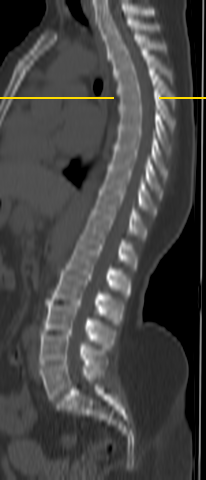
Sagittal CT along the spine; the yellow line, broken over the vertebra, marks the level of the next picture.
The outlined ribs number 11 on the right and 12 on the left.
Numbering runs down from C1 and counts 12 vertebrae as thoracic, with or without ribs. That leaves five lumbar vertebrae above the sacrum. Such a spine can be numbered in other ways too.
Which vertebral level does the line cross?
The slice is at T6.
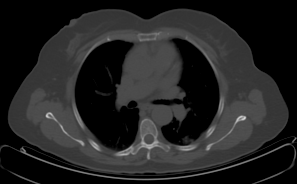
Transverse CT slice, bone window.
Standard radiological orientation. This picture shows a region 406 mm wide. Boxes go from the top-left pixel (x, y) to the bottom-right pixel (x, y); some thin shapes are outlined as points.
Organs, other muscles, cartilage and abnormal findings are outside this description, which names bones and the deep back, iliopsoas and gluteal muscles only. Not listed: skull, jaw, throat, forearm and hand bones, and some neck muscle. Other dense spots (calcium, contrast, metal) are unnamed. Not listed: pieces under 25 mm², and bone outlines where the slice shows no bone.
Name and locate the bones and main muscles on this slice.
On this slice:
Part of T5: (147, 152) to (149, 158)
T6 vertebra: outline (144, 119) (149, 119) (154, 124) (157, 131) (156, 139) (168, 146) (167, 151) (159, 146) (149, 149) (142, 146) (135, 153) (131, 153) (133, 148) (141, 142) (140, 124)
Left 3rd rib: (189, 40) to (217, 75)
Left 4th rib: (218, 95) to (223, 115)
Left 5th rib: (205, 126) to (214, 137)
Left 6th rib: (176, 143) to (198, 150)
Right 3rd rib: (82, 40) to (107, 62)
Right 4th rib: (73, 104) to (83, 129)
Right 5th rib: (88, 140) to (101, 151)
Right 6th rib: (113, 146) to (134, 155)
Sternum: (137, 32) to (158, 41)
Left scapula: (206, 115) to (245, 149)
Right scapula: (46, 112) to (84, 145)
Left deep back muscles: (152, 148) to (169, 158)
Right deep back muscles: (129, 149) to (145, 160)